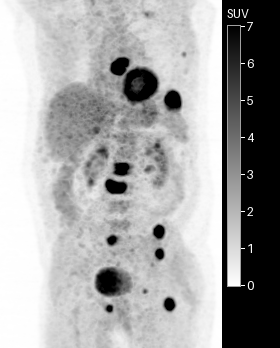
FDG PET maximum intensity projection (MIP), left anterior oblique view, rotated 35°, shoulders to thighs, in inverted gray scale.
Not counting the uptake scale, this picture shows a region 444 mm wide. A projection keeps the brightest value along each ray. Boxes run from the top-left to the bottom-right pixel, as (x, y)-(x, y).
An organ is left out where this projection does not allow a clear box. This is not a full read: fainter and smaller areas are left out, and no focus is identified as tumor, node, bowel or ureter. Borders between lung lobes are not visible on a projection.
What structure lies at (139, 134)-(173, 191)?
Left kidney, peak SUV 5.9 in this picture.
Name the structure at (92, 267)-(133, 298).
Urinary bladder, peak over SUV 7, where the scale ends.
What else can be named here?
Right kidney: (79, 136)-(112, 192); peak SUV 6.1 in this picture
Spleen: (141, 98)-(189, 145); projected value about SUV 2.2
Liver: (42, 82)-(137, 167); projected value about SUV 3.0
Heart: (89, 62)-(160, 101); peak over SUV 7, where the scale ends
A focus of increased uptake lies in the chest, right of the midline, at (109, 55)-(131, 76); peak over SUV 7, where the scale ends. There is a focus of increased uptake in the chest, left of the midline (peak over SUV 7, where the scale ends), at (162, 88)-(182, 111). There is a focus of increased uptake over the spine (peak over SUV 7, where the scale ends), at (103, 178)-(128, 194). Focal uptake over the left hip bone, at (152, 223)-(165, 240): peak over SUV 7, where the scale ends. Focal uptake over the spine, at (111, 161)-(133, 176): peak over SUV 7, where the scale ends. A focus of increased uptake lies over the left hip bone, at (153, 247)-(165, 260); peak over SUV 7, where the scale ends.